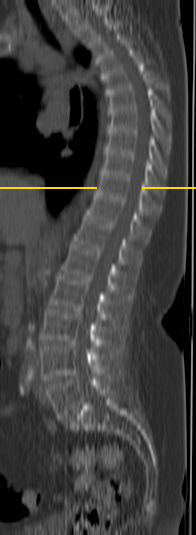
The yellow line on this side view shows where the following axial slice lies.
The slice is at T10.
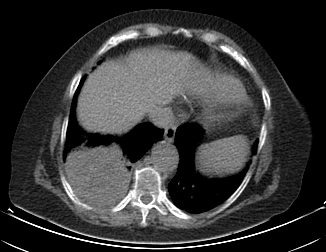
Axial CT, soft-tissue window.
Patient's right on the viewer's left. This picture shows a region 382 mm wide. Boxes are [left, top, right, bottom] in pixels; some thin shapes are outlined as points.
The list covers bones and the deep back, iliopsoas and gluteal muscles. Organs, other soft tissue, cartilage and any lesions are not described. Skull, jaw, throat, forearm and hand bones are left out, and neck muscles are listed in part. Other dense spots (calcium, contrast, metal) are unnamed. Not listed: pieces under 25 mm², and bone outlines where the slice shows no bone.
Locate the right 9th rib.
At [62, 178, 98, 211].
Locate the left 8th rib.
At [259, 125, 265, 149].
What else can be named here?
Right deep back muscles: [109, 209, 140, 223]
Left 7th rib: [262, 89, 269, 109]
Left 10th rib: [159, 192, 188, 218]
T10 vertebra: [131, 169, 166, 213]
Right 6th rib: [99, 39, 114, 54]
Right 7th rib: [70, 73, 80, 96]
Left 6th rib: [235, 53, 251, 69]
Right 8th rib: [61, 119, 66, 141]
Left 9th rib: [218, 175, 249, 212]
Part of T9: [141, 209, 147, 223]
Left deep back muscles: [148, 211, 185, 227]
Right 10th rib: [111, 192, 133, 211]